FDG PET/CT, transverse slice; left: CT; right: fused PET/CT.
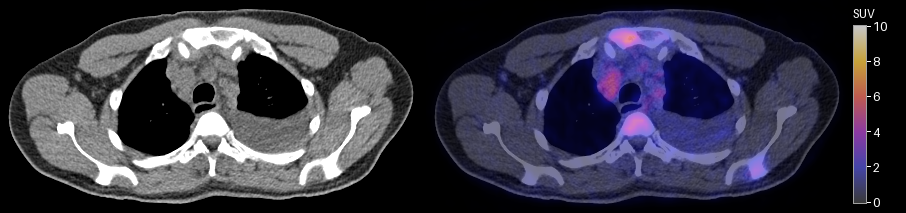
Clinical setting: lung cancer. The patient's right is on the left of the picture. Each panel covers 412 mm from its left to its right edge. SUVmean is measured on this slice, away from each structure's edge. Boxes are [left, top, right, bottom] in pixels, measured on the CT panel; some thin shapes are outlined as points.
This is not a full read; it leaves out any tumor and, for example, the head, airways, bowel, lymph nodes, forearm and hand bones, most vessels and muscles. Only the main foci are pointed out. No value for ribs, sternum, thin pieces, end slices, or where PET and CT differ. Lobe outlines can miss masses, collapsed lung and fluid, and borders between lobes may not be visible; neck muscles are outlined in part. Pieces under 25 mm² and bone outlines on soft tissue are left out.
Thoracic level.
[{"structure": "left upper lobe", "location": "[238, 55, 302, 98]", "uptake": "SUVmean 1.0"}, {"structure": "right upper lobe", "location": "[119, 59, 192, 154]", "uptake": "SUVmean 0.6"}, {"structure": "left deep back muscles", "location": "[216, 156, 248, 178]", "uptake": "SUVmean 0.8"}, {"structure": "right deep back muscles", "location": "[176, 156, 208, 177]", "uptake": "SUVmean 1.0"}, {"structure": "left clavicle", "location": "[231, 45, 242, 59]"}, {"structure": "right clavicle", "location": "[176, 42, 189, 57]"}, {"structure": "left scapula", "location": "outline 362,105 370,109 357,122 339,154 340,172 328,177 323,167 316,164 300,182 300,173 307,162 326,157 341,144 350,129 352,110", "uptake": "SUVmean 1.7"}, {"structure": "right scapula", "location": "outline 68,121 73,124 76,142 87,154 106,165 127,166 137,174 138,182 134,183 120,173 115,173 105,184 97,182 97,166 77,148 68,134 57,129 59,123", "uptake": "SUVmean 0.7"}, {"structure": "sternum", "location": "[183, 27, 242, 48]"}, {"structure": "vertebrae (parts of two levels)", "location": "[194, 114, 227, 134] and [219, 140, 244, 160] and [181, 141, 207, 162] and [208, 157, 215, 176]", "uptake": "SUVmean 4.1"}, {"structure": "right ribs", "location": "[146, 39, 168, 63] and [110, 92, 122, 109] and [109, 130, 122, 149] and outline 193,134 195,139 192,144 174,162 154,166 135,163 167,155 184,145"}, {"structure": "left ribs", "location": "[255, 36, 277, 61] and [301, 79, 312, 95] and [310, 116, 319, 132] and outline 230,133 238,142 259,153 277,155 302,150 302,154 283,163 253,159 230,142"}]
Focal uptake in the sternum, at [188, 32, 211, 44]: peak SUV 5.7 in this picture. Focal uptake in the chest, right of the midline, next to the right upper lobe, at [173, 69, 195, 99]: peak SUV 4.9 in this picture. A focus of increased uptake lies in the chest, left of the midline, at [229, 89, 236, 96]; peak SUV 3.6 in this picture.